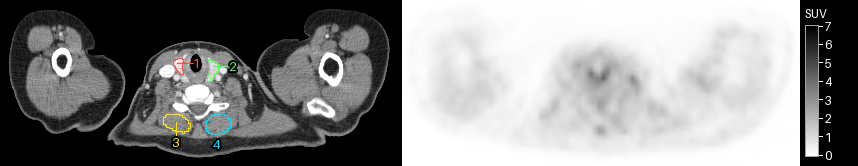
FDG PET/CT, axial slice; left: CT; right: PET, darker meaning more uptake.
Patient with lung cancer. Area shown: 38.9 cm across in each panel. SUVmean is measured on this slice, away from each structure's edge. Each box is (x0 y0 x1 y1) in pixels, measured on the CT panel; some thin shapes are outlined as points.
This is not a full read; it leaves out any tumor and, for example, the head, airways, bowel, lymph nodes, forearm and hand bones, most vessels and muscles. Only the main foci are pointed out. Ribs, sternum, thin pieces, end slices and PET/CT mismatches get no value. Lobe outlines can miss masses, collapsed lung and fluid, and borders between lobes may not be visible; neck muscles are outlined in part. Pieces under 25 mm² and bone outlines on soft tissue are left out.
The slice passes through the lower neck.
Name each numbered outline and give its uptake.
1: right thyroid lobe
2: left thyroid lobe
3: right deep back muscles (part), SUVmean 1.1
4: left deep back muscles (part), SUVmean 1.5
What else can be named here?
Left humerus: (319 52 342 86); SUVmean 0.4
Right humerus: (52 47 71 76); SUVmean 0.3
Left scapula: (307 98 333 117)
Cervical vertebrae (parts of two levels): (185 85 208 101) and (206 94 213 102) and (172 103 187 110) and (208 103 227 110)